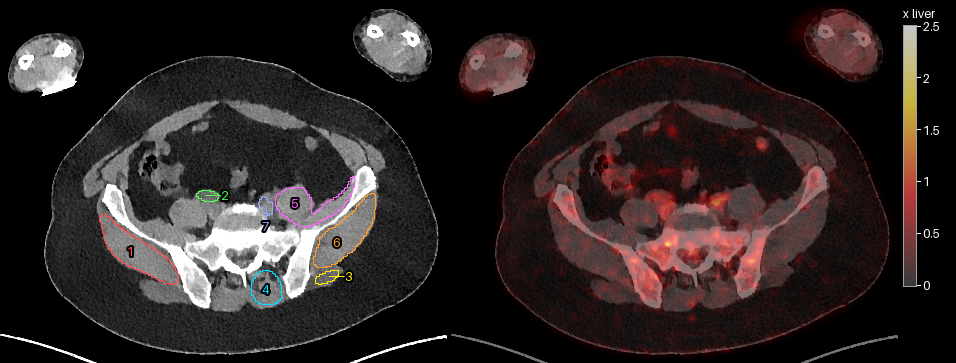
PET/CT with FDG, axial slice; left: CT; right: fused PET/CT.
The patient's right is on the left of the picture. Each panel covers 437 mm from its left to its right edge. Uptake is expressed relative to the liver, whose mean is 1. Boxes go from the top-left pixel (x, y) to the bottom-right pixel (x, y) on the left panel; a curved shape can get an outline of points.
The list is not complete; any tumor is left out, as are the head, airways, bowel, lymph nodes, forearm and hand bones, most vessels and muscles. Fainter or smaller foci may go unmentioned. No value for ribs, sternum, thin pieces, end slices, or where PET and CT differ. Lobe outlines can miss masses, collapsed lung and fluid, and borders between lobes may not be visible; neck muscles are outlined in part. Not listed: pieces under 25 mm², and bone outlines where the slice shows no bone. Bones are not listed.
Pelvic level.
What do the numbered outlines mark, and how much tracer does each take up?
1: right gluteus medius, mean uptake 0.2 times the liver's
2: right iliac artery
3: left gluteus maximus
4: left deep back muscles, mean uptake 0.2 times the liver's
5: left iliopsoas, mean uptake 0.2 times the liver's
6: left gluteus medius, mean uptake 0.2 times the liver's
7: left iliac vein
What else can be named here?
Left iliac artery: (264, 193) to (274, 200)
Right iliac vein: (204, 202) to (218, 216)
Right deep back muscles: (213, 276) to (241, 309); mean uptake 0.1 times the liver's
Right gluteus maximus: (138, 281) to (181, 301); mean uptake 0.2 times the liver's
Right iliopsoas: (133, 199) to (204, 243); mean uptake 0.2 times the liver's